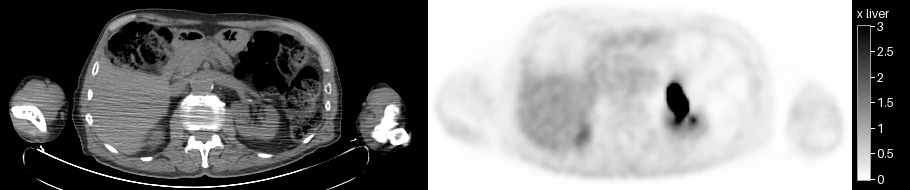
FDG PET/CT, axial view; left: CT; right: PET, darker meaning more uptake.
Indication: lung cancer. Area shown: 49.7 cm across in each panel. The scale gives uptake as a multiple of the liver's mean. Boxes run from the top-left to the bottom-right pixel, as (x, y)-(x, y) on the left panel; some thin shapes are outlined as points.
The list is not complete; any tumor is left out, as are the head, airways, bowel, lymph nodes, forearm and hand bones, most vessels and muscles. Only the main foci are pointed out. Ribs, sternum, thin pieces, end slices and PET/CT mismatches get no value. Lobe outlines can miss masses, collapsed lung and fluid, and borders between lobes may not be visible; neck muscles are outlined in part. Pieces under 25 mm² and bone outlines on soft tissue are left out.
Abdominal level.
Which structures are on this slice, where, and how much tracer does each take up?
[{"structure": "left kidney", "location": "(236, 106)-(279, 138)", "uptake": "mean uptake 1.2 times the liver's"}, {"structure": "right kidney", "location": "(150, 132)-(161, 145)"}, {"structure": "liver", "location": "(93, 57)-(170, 154)", "uptake": "mean uptake on this slice 1.0 times the whole liver's mean"}, {"structure": "pancreas", "location": "(175, 42)-(229, 74)", "uptake": "mean uptake 0.7 times the liver's"}, {"structure": "stomach", "location": "(214, 29)-(248, 52) and (175, 30)-(203, 49)", "uptake": "mean uptake 0.7 times the liver's"}, {"structure": "aorta", "location": "(191, 73)-(213, 93)", "uptake": "mean uptake 0.9 times the liver's"}, {"structure": "inferior vena cava", "location": "(170, 79)-(186, 95)"}, {"structure": "left deep back muscles", "location": "(210, 146)-(255, 170)", "uptake": "mean uptake 0.4 times the liver's"}, {"structure": "right deep back muscles", "location": "(150, 150)-(199, 170)", "uptake": "mean uptake 0.5 times the liver's"}, {"structure": "left psoas", "location": "(225, 114)-(233, 135)"}, {"structure": "right psoas", "location": "(170, 118)-(181, 141)"}, {"structure": "left humerus", "location": "(371, 104)-(398, 142)"}, {"structure": "right humerus", "location": "(12, 105)-(45, 130)", "uptake": "mean uptake 0.1 times the liver's"}, {"structure": "vertebrae (parts of two levels)", "location": "(186, 96)-(223, 109) and (191, 126)-(211, 129) and (213, 135)-(222, 146) and (185, 137)-(193, 151) and outline (211, 141) (215, 142) (216, 145) (207, 151) (207, 165) (203, 166) (200, 150) (192, 147) (192, 145) (194, 142) (205, 144)"}, {"structure": "right ribs", "location": "(92, 62)-(98, 75) and (88, 90)-(91, 99) and (86, 115)-(91, 124) and (105, 145)-(116, 152) and (141, 157)-(151, 160)"}, {"structure": "left ribs", "location": "(325, 84)-(330, 93) and (326, 102)-(330, 109) and (304, 135)-(312, 142) and (258, 154)-(270, 157)"}]
Increased uptake in or close to the left kidney lies at (238, 83)-(260, 125) and (262, 117)-(267, 124); brightest of these: peak over 3 x liver, where the scale ends.